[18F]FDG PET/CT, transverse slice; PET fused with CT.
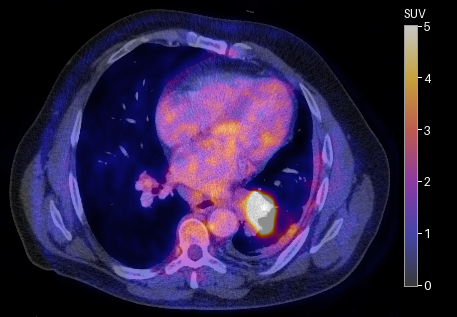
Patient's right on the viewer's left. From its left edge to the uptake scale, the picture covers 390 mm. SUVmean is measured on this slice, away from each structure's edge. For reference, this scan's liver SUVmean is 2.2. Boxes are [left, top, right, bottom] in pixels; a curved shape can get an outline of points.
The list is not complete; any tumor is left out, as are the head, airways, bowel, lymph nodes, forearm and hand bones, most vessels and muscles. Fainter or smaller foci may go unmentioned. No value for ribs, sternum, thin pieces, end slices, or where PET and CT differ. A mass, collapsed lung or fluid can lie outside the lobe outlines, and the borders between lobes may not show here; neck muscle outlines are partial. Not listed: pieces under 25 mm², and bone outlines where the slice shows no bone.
Thoracic level.
| Structure | Location | Uptake |
|---|---|---|
| left lower lobe | outline 240,228 250,244 250,238 254,241 269,241 268,244 264,245 262,242 259,246 241,252 235,247 232,240 237,233 241,233 and [279, 201, 301, 224] | - |
| right lower lobe | [81, 180, 188, 267] and [149, 160, 166, 182] | SUVmean 0.4, well below the liver |
| right middle lobe | [76, 44, 206, 192] | SUVmean 0.6, well below the liver |
| left upper lobe | [247, 93, 313, 206] | SUVmean 0.6, well below the liver |
| myocardium | outline 266,78 285,84 292,100 292,119 279,151 262,165 252,166 250,158 262,152 280,129 284,104 278,90 266,88 258,92 236,122 212,128 210,123 244,90 | SUVmean 2.0, similar to the liver |
| left atrium | [173, 140, 246, 191] | SUVmean 2.3, similar to the liver |
| right atrium | [153, 93, 203, 148] | SUVmean 2.1, similar to the liver |
| left ventricle | [210, 89, 283, 160] | SUVmean 2.3, similar to the liver |
| right ventricle | [183, 70, 263, 125] | SUVmean 1.7, below the liver |
| aorta | [209, 209, 237, 237] | SUVmean 2.5, similar to the liver |
| left deep back muscles | [200, 269, 239, 289] | SUVmean 0.9 |
| right deep back muscles | [153, 270, 189, 289] | SUVmean 1.0 |
| left scapula | [311, 219, 342, 252] | - |
| right scapula | [50, 203, 70, 239] | - |
| sternum | [194, 36, 227, 54] | - |
| vertebrae (parts of two levels) | outline 190,218 200,221 205,227 208,235 206,251 225,266 225,273 209,265 183,265 166,273 167,264 183,254 180,226 and [190, 274, 197, 288] | SUVmean 2.7 |
| right ribs | [109, 44, 131, 62] and [72, 109, 80, 143] and [69, 172, 82, 219] and [175, 248, 179, 256] and [112, 264, 160, 277] | - |
| left ribs | [300, 84, 319, 116] and [323, 135, 331, 165] and [317, 177, 328, 208] and outline 307,226 308,233 296,253 276,271 264,273 275,266 284,250 | - |
Focal uptake in the left lung field, in or next to the left lower lobe, at [240, 190, 277, 236]: peak above SUV 5, the top of the scale. Focal uptake in the chest, left of the midline, next to a left rib, at [288, 226, 296, 235]: peak SUV 3.7 in this picture. Focal uptake in the chest, left of the midline, next to the left atrium, at [211, 195, 216, 202]: peak SUV 3.3 in this picture.